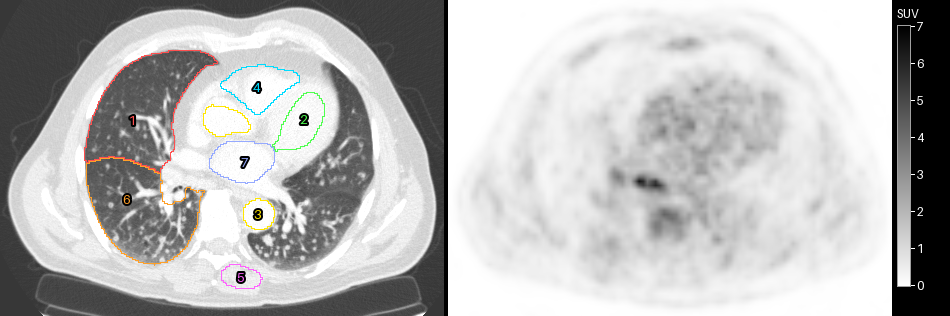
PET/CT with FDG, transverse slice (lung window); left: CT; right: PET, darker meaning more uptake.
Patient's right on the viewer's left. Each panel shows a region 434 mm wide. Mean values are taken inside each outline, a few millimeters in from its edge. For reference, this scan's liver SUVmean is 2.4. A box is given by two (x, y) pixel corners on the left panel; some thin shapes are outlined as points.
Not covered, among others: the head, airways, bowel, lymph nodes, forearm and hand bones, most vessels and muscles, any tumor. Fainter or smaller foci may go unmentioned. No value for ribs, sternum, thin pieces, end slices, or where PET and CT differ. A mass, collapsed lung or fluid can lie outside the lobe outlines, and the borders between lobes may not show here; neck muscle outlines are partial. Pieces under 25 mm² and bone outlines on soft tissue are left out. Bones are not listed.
The slice passes through the chest.
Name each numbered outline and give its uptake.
1: right middle lobe, SUVmean 0.6, well below the liver
2: left ventricle, SUVmean 1.6, below the liver
3: aorta, SUVmean 2.3, similar to the liver
4: right ventricle, SUVmean 1.5, below the liver
5: left deep back muscles, SUVmean 0.8
6: right lower lobe, SUVmean 0.9, well below the liver
7: left atrium, SUVmean 2.1, similar to the liver
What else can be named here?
Left lower lobe: (248, 189)-(361, 269); SUVmean 0.7, well below the liver
Left upper lobe: (283, 63)-(373, 197); SUVmean 0.6, well below the liver
Myocardium: (260, 80)-(339, 165); SUVmean 1.8, below the liver
Right atrium: (186, 89)-(210, 132); SUVmean 1.6, below the liver
Right deep back muscles: (174, 261)-(210, 283); SUVmean 0.6
There is a focus of increased uptake in the chest, right of the midline, next to the right lower lobe and the spine (peak SUV 6.3 in this picture), at (185, 175)-(217, 191).